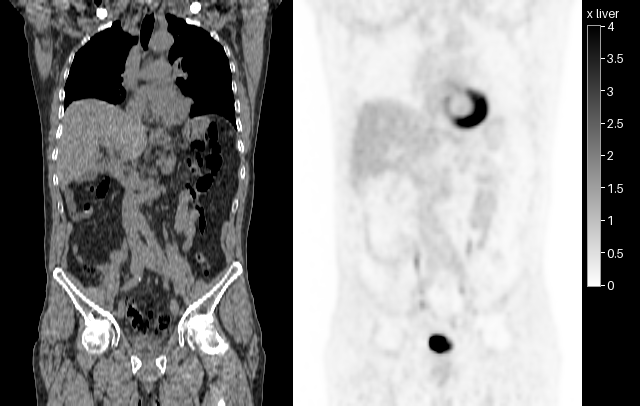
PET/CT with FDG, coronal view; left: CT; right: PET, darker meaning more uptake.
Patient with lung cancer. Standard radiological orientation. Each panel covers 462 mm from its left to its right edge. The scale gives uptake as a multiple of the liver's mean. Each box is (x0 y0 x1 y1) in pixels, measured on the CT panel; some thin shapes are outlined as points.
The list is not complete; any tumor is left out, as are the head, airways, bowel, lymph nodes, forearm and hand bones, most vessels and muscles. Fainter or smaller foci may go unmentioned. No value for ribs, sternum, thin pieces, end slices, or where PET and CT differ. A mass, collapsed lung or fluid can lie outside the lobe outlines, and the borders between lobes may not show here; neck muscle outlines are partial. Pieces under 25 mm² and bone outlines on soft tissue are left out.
The plane lies in the middle of the trunk.
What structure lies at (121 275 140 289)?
Right iliac artery.
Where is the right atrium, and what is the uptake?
At (128 100 145 115); about 0.8 x liver.
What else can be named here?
Left clavicle: (191 3 199 11)
Right femur: (82 325 109 352); about 0.2 x liver
Stomach with its contents: (183 116 208 140) and (155 134 171 146); about 0.7 x liver
Bladder: (133 337 161 346); peak above the display maximum of 4 x liver
Lower lobe of the right lung: (100 97 119 102) and (64 100 71 108)
Liver: (56 100 146 190); mean uptake on this slice 1.0 times the whole liver's mean
Lower lobe of the left lung: (197 94 235 127); about 0.2 x liver
Portal or splenic vein: (157 159 163 165) and (105 144 109 149)
Left ribs: (187 19 199 24) and (211 31 218 40) and (224 47 229 55) and (230 62 234 71) and (232 81 235 93) and (235 100 239 111) and (236 119 241 130) and (239 141 243 152) and (241 169 244 177) and (232 200 238 211)
Right pubis: (131 356 140 374)
Gallbladder: (80 172 94 180)
Left iliac vein: (146 253 164 274) and (170 300 178 314)
Left gluteus medius: (233 281 248 327); about 0.3 x liver
Left pubis: (155 356 165 374)
Right gluteus medius: (47 297 60 327)
Right iliac vein: (118 306 123 318)
Left gluteus minimus: (219 287 232 330); about 0.2 x liver
Aorta: outline 135,197 138,197 137,208 141,212 142,218 145,219 155,243 149,243 145,234 132,221 132,212 135,208 133,200 and (150 31 172 49) and (143 181 156 199); about 0.7 x liver
Left atrium: (138 84 175 115); about 1.0 x liver
Pulmonary artery: (138 62 169 80); about 0.7 x liver
Pancreas: (162 156 175 174); about 0.6 x liver
Right iliopsoas muscle: (72 256 118 311) and (79 356 92 371); about 0.3 x liver
Right external iliac artery: (114 312 118 314)
Right iliac bone and acetabulum: outline 55,269 61,269 67,280 73,284 76,290 79,290 79,293 86,300 90,300 99,309 103,309 104,312 109,312 112,315 119,331 119,343 117,346 112,346 112,337 107,336 104,330 99,330 98,327 88,327 85,324 84,315 81,314 78,308 75,308 67,290 53,277; about 0.3 x liver
Upper lobe of the right lung: (65 22 137 93); about 0.2 x liver
Left ventricle: (162 100 182 118); about 1.2 x liver
Left iliopsoas muscle: outline 168,247 173,247 180,258 184,259 195,284 198,281 213,281 220,272 226,269 224,277 218,281 216,286 209,289 208,293 204,293 195,302 187,305 170,274 and (206 359 216 374); about 0.2 x liver
Heart muscle: outline 177,97 187,97 190,100 191,111 188,118 186,121 181,121 180,124 163,124 160,119 177,119 181,115 183,103; peak above the display maximum of 4 x liver
Left iliac bone and acetabulum: outline 233,262 239,262 240,274 234,277 223,290 211,312 212,321 209,324 195,324 194,327 191,327 188,333 183,334 183,346 180,346 178,328 183,315 189,306 205,297 209,290 212,290 223,280; about 0.3 x liver
Right gluteus minimus: (57 284 74 330); about 0.3 x liver
Left iliac artery: outline 156,244 158,244 164,253 167,264 169,265 170,274 172,275 172,280 167,277 163,265 157,258 155,249 and (173 284 178 293) and (179 309 183 311)
Left femur: (187 322 227 355) and (218 397 224 405); about 0.1 x liver
Upper lobe of the left lung: (166 12 232 108); about 0.2 x liver
Middle lobe of the right lung: (65 84 125 102); about 0.3 x liver
Right clavicle: (97 9 106 18)
Right ribs: (99 22 111 30) and (82 37 88 43) and (69 53 73 61) and (64 69 68 77) and (59 91 63 99) and (59 106 63 118) and (56 125 61 136) and (53 150 56 158) and (53 175 57 183) and (58 203 62 211)
IVC: (122 166 144 249) and (128 112 141 121) and (127 156 134 158); about 0.7 x liver
Right common iliac vein: (130 256 145 274); about 0.7 x liver